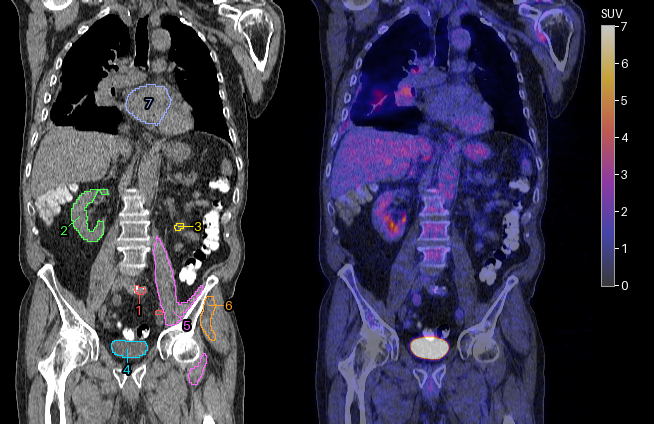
PET/CT with FDG, coronal slice; CT on the left, PET fused with CT on the right.
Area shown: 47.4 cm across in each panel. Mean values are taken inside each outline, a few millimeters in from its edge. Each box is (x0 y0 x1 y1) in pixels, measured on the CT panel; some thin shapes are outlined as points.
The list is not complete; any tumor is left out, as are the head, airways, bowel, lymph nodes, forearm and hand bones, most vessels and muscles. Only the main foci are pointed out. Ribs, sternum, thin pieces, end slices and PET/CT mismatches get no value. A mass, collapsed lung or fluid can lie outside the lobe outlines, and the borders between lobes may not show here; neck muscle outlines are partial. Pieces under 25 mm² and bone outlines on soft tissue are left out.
The plane lies in the middle of the trunk.
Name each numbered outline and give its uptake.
1: left iliac artery
2: right kidney, SUVmean 2.0
3: left kidney
4: urinary bladder, peak above SUV 7, the top of the scale
5: left iliopsoas, SUVmean 0.6
6: left gluteus minimus, SUVmean 0.6
7: left atrium, SUVmean 1.3
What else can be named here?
Left adrenal gland: (165 171 175 183)
Right adrenal gland: (104 167 115 179)
Liver: (31 128 113 196) and (121 143 130 157); SUVmean 1.9
Right lower lobe: (50 75 120 132); SUVmean 0.5
Right middle lobe: (94 81 97 89)
Left upper lobe: (162 17 230 140); SUVmean 0.3
Right upper lobe: (60 15 128 80); SUVmean 0.5
Pancreas: (177 173 197 185); SUVmean 1.0
Spleen: (221 159 232 173)
Stomach: (161 141 189 162); SUVmean 2.3
Myocardium: outline 173,96 180,96 189,105 193,116 193,125 185,132 174,132 173,134 160,132 157,130 158,126 161,128 173,128 181,123 181,113 172,100; SUVmean 1.4
Left ventricle: (158 101 180 127); SUVmean 1.8
Aorta: (137 150 158 202) and (151 30 169 48); SUVmean 1.6
Right iliac artery: (112 295 119 305)
Right external iliac artery: (104 319 109 327)
Left iliac vein: (123 278 134 292); SUVmean 0.9
Left external iliac vein: (155 315 162 325)
Right common iliac vein: (112 276 124 292); SUVmean 0.9
Right iliac vein: (98 306 105 320)
Inferior vena cava: (111 126 129 162)
Portal and splenic vein: (174 173 180 177)
Pulmonary artery: (110 69 144 87) and (153 60 164 72); SUVmean 1.2
Left gluteus medius: (212 293 227 331); SUVmean 0.7
Right gluteus medius: (26 281 46 359); SUVmean 0.8
Right gluteus minimus: (42 291 58 352); SUVmean 0.7
Right iliopsoas: outline 111,227 114,227 116,231 114,238 114,275 102,303 93,313 91,324 85,324 78,313 60,294 59,285 82,302 87,301 92,268 104,238 and (66 383 70 391); SUVmean 0.7
Left ilium and acetabulum: outline 212,274 217,280 205,295 191,335 178,340 173,354 172,352 161,357 155,352 156,343 161,332 181,322 184,315 201,294 207,278; SUVmean 0.7
Left pubic bone: (132 364 145 387); SUVmean 1.2
Right ilium and acetabulum: outline 46,263 51,265 59,294 77,313 79,318 94,330 98,343 96,359 90,357 87,345 83,344 81,340 61,337 59,332 63,323 59,306 45,281 38,275 40,268; SUVmean 1.0
Right pubic bone: (113 368 126 387); SUVmean 0.9
Left clavicle: (213 0 227 5)
Left femur: (173 338 199 363) and (203 415 214 423); SUVmean 0.4
Right femur: (38 336 87 423); SUVmean 0.5
Left humerus: (237 8 272 72); SUVmean 0.5
Right humerus: (42 0 70 10); SUVmean 0.6
Left scapula: (218 0 241 29) and (247 0 251 3); SUVmean 1.1
Vertebrae (parts of four levels): (129 189 134 190) and (120 195 148 215) and (118 221 149 239) and (118 246 148 265); SUVmean 2.1
Right ribs: (99 8 107 18) and (78 26 87 33) and (65 43 70 50) and (56 58 60 68) and (50 75 55 85) and (45 94 49 102) and (42 109 46 121) and (31 133 37 143) and (26 163 30 175) and (27 203 33 213) and (32 227 36 234)
Left ribs: (179 19 191 25) and (198 32 204 40) and (210 53 215 61) and (217 73 221 82) and (219 90 223 98) and (223 109 227 117) and (228 129 234 142) and (236 158 241 168) and (233 188 238 202) and (225 212 230 217)
On PET there is increased uptake at (89 221 95 230), in or next to the right kidney (peak SUV 5.1 in this picture).
Focal uptake in the chest, right of the midline, at (96 86 112 97): peak SUV 3.9 in this picture. There is a focus of increased uptake in the left arm or shoulder (peak SUV 3.2 in this picture), at (238 34 244 40). Focal uptake in the chest, right of the midline, next to the pulmonary artery, at (112 69 117 72): peak SUV 3.2 in this picture. Focal uptake in the right lung field, at (74 90 82 104): peak SUV 3.2 in this picture.